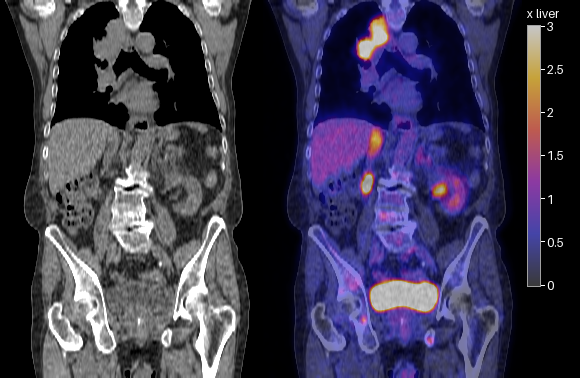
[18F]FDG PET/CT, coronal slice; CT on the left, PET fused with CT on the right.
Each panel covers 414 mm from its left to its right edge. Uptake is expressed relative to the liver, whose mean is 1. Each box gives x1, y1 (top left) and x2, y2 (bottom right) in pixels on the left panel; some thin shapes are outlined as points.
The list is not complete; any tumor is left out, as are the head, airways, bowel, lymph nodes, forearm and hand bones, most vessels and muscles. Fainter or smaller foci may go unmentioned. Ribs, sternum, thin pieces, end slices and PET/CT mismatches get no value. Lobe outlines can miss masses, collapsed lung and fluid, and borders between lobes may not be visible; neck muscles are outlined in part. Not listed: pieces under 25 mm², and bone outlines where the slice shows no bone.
The plane lies in the middle of the trunk.
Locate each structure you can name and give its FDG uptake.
Left adrenal gland at x1=153 y1=153 x2=157 y2=165. Right adrenal gland at x1=105 y1=144 x2=117 y2=161. Urinary bladder, x1=107 y1=284 x2=171 y2=311, peak above 3 times the liver's mean, the top of the scale. Left kidney, x1=164 y1=172 x2=202 y2=215, mean uptake 1.1 times the liver's. Liver x1=48 y1=119 x2=118 y2=196: here 1.0 times the whole liver's mean outside the focus. Left lower lobe, x1=154 y1=84 x2=221 y2=130, mean uptake 0.2 times the liver's. Right lower lobe, x1=51 y1=94 x2=127 y2=127, mean uptake 0.4 times the liver's. Right middle lobe, x1=56 y1=84 x2=106 y2=111, mean uptake 0.2 times the liver's. The left upper lobe is at x1=141 y1=3 x2=210 y2=96, mean uptake 0.2 times the liver's. The right upper lobe is at x1=58 y1=3 x2=116 y2=93, mean uptake 0.2 times the liver's. Pancreas at x1=171 y1=147 x2=183 y2=158. The spleen is at x1=205 y1=172 x2=215 y2=186 and x1=189 y1=122 x2=207 y2=133 and x1=167 y1=125 x2=173 y2=127. Stomach at x1=158 y1=128 x2=178 y2=140. Left atrium x1=120 y1=87 x2=152 y2=111: mean uptake 0.7 times the liver's. Aorta, x1=131 y1=134 x2=152 y2=165 and x1=136 y1=34 x2=155 y2=52, mean uptake 0.7 times the liver's. Left iliac vein, x1=151 y1=244 x2=171 y2=268, mean uptake 0.7 times the liver's. Right iliac vein at x1=106 y1=241 x2=116 y2=261. Inferior vena cava at x1=108 y1=137 x2=111 y2=143. Pulmonary artery x1=149 y1=56 x2=168 y2=68 and x1=103 y1=75 x2=116 y2=86: mean uptake 0.7 times the liver's. Left gluteus medius, x1=217 y1=231 x2=236 y2=302, mean uptake 0.3 times the liver's. Right gluteus medius, x1=41 y1=241 x2=60 y2=308, mean uptake 0.4 times the liver's. Left gluteus minimus, x1=205 y1=247 x2=221 y2=302, mean uptake 0.3 times the liver's. Right gluteus minimus, x1=57 y1=250 x2=73 y2=302, mean uptake 0.5 times the liver's. Left psoas x1=153 y1=200 x2=174 y2=246: mean uptake 0.3 times the liver's. The left iliopsoas is at x1=174 y1=228 x2=206 y2=268, mean uptake 0.3 times the liver's. Right iliopsoas outline 107,197 110,200 108,240 97,271 92,271 88,265 85,265 84,261 81,261 77,255 71,252 65,243 65,237 79,250 93,250 94,225 99,209: mean uptake 0.5 times the liver's. Left ilium and acetabulum, outline 211,219 222,219 224,227 218,231 207,253 203,272 204,286 207,287 207,293 192,296 188,302 183,302 183,308 188,309 190,318 176,318 175,321 173,318 175,300 182,272 188,262 203,246, mean uptake 0.4 times the liver's. Left inferior pubic (ischiopubic) ramus at x1=160 y1=328 x2=171 y2=346. The right ilium, acetabulum and ischium are at outline 49,225 52,225 53,228 58,228 65,246 96,275 105,306 108,330 113,334 116,344 111,352 102,352 96,346 93,328 87,318 88,306 74,299 76,281 67,259 56,244 52,243 48,236 45,236 46,228, mean uptake 0.7 times the liver's. The left femur is at x1=186 y1=294 x2=235 y2=377, mean uptake 0.3 times the liver's. Right femur, x1=48 y1=303 x2=81 y2=352 and x1=75 y1=300 x2=91 y2=315, mean uptake 0.3 times the liver's. Left humerus: x1=207 y1=0 x2=222 y2=5. Right humerus, x1=28 y1=0 x2=54 y2=11, mean uptake 0.1 times the liver's. Left scapula, x1=202 y1=0 x2=220 y2=15, mean uptake 0.3 times the liver's. The right scapula is at x1=40 y1=3 x2=54 y2=18 and x1=65 y1=0 x2=69 y2=2. Vertebrae (parts of six levels) x1=119 y1=0 x2=127 y2=2 and x1=136 y1=0 x2=144 y2=2 and x1=120 y1=3 x2=142 y2=24 and x1=117 y1=169 x2=151 y2=190 and x1=113 y1=187 x2=146 y2=208 and x1=109 y1=209 x2=147 y2=227 and x1=114 y1=225 x2=152 y2=249: mean uptake 0.8 times the liver's. Right ribs: x1=117 y1=6 x2=119 y2=11 and x1=74 y1=9 x2=83 y2=18 and x1=61 y1=31 x2=66 y2=40 and x1=54 y1=50 x2=58 y2=58 and x1=53 y1=69 x2=58 y2=77 and x1=52 y1=84 x2=56 y2=96 and x1=51 y1=103 x2=54 y2=115 and x1=44 y1=125 x2=49 y2=136 and x1=43 y1=147 x2=47 y2=158. Left ribs: x1=179 y1=6 x2=188 y2=15 and x1=195 y1=25 x2=201 y2=33 and x1=201 y1=44 x2=206 y2=52 and x1=205 y1=62 x2=210 y2=71 and x1=208 y1=78 x2=213 y2=86 and x1=212 y1=94 x2=218 y2=108 and x1=219 y1=116 x2=225 y2=127 and x1=222 y1=137 x2=226 y2=152 and x1=222 y1=162 x2=224 y2=168.
Increased uptake in or close to the left kidney lies at x1=170 y1=184 x2=182 y2=196; peak above 3 times the liver's mean, the top of the scale.
Increased uptake in the chest, right of the midline, next to the right upper lobe covers x1=93 y1=16 x2=126 y2=58 (peak above 3 times the liver's mean, the top of the scale). Focal uptake at the edge of the liver, at x1=109 y1=131 x2=117 y2=149: peak uptake 2.5 times the liver's mean.
There is increased uptake at x1=98 y1=175 x2=109 y2=193 (peak above 3 times the liver's mean, the top of the scale).